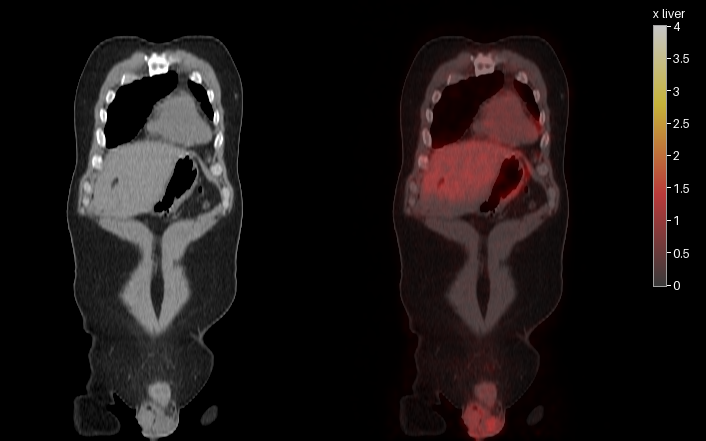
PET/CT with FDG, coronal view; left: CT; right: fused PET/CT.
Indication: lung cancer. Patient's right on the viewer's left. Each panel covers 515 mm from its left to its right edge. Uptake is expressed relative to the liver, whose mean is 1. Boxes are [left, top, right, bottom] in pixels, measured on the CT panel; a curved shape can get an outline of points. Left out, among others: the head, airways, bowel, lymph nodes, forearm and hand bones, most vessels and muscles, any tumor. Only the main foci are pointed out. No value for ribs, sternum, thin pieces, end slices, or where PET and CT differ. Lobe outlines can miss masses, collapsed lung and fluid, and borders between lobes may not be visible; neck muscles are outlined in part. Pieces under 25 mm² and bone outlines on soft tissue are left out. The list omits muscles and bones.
The plane lies in the front part of the trunk.
| Structure | Location | Uptake |
|---|---|---|
| liver | [93, 144, 184, 215] | here 0.8 times the whole liver's mean |
| right middle lobe | [105, 91, 169, 146] | mean uptake 0.2 times the liver's |
| left upper lobe | outline 190,81 193,84 200,84 204,91 213,113 211,118 205,112 205,109 202,108 202,100 198,99 191,90 | - |
| right upper lobe | [114, 72, 177, 102] | mean uptake 0.2 times the liver's |
| stomach | [147, 156, 197, 215] | mean uptake 0.5 times the liver's |
| myocardium | [194, 122, 210, 140] | - |
| right ventricle | [149, 94, 200, 143] | mean uptake 0.6 times the liver's |